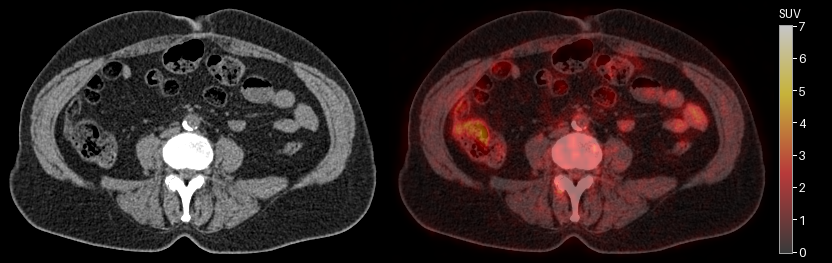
PET/CT with FDG, axial view; CT on the left, PET fused with CT on the right.
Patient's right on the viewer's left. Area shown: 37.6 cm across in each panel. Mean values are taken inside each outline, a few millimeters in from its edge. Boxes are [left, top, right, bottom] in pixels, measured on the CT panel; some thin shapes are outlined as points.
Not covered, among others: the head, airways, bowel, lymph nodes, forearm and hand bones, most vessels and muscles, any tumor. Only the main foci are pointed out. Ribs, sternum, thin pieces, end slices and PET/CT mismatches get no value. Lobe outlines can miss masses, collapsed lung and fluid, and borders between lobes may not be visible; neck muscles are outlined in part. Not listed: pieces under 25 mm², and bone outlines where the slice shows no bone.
Abdomen.
| Structure | Location | Uptake |
|---|---|---|
| aorta | [183, 116, 199, 129] | - |
| left paraspinal muscles | [194, 188, 254, 230] | mean SUV 0.9 |
| right paraspinal muscles | [120, 186, 179, 227] | mean SUV 0.9 |
| left psoas muscle | [215, 139, 240, 172] | mean SUV 1.2 |
| right psoas muscle | [137, 136, 160, 169] | mean SUV 1.0 |
| vertebrae (parts of two levels) | [163, 134, 213, 169] and [166, 176, 173, 184] and outline 174,179 182,182 185,188 192,180 200,180 199,187 191,193 188,200 190,218 185,221 181,219 185,207 180,193 176,189 171,189 169,185 | mean SUV 2.0 |